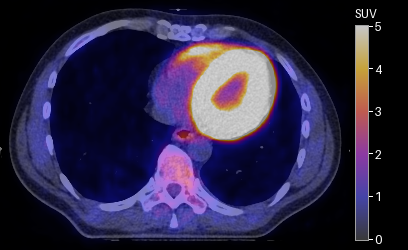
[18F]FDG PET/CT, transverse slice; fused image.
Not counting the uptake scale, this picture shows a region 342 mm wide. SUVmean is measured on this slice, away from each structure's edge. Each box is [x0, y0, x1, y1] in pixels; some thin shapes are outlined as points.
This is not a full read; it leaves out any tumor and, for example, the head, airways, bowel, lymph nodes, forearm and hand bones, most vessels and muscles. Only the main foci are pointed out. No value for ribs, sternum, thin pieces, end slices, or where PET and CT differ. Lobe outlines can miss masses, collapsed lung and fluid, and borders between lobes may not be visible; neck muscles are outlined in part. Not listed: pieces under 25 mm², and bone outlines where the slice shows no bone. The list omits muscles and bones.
Chest.
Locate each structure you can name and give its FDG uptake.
[{"structure": "lower lobe of the left lung", "location": "[201, 91, 300, 204]", "uptake": "mean SUV 0.5"}, {"structure": "lower lobe of the right lung", "location": "[50, 74, 172, 201]", "uptake": "mean SUV 0.4"}, {"structure": "middle lobe of the right lung", "location": "[56, 30, 172, 92]", "uptake": "mean SUV 0.3"}, {"structure": "upper lobe of the left lung", "location": "[269, 61, 299, 106]"}, {"structure": "heart muscle", "location": "outline 247,54 258,57 268,68 271,87 268,106 251,129 235,137 218,137 207,129 196,113 196,94 219,68", "uptake": "above the display maximum of SUV 5"}, {"structure": "right atrium", "location": "[152, 74, 191, 118]", "uptake": "mean SUV 1.4"}, {"structure": "left ventricle", "location": "[203, 64, 262, 127]", "uptake": "above the display maximum of SUV 5"}, {"structure": "right ventricle", "location": "[170, 44, 246, 97]", "uptake": "mean SUV 4.0"}, {"structure": "aorta", "location": "[187, 139, 212, 161]", "uptake": "mean SUV 0.9"}, {"structure": "IVC", "location": "[152, 104, 175, 124]"}]
A focus of increased uptake lies in the chest, near the midline, next to the aorta, at [180, 133, 189, 137]; SUV up to 3.1 here.